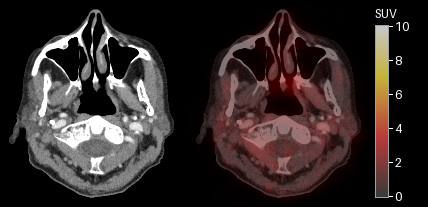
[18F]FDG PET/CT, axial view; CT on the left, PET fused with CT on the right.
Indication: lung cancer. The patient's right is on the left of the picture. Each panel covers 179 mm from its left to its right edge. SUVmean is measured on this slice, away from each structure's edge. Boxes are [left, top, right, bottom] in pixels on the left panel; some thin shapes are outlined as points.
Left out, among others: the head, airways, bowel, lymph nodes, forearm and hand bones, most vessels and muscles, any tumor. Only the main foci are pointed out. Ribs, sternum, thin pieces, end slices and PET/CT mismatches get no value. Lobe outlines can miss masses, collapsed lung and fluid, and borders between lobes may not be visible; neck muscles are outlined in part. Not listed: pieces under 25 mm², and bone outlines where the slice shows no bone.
Level of the upper cervical spine.
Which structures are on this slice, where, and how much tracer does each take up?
Cervical vertebrae (parts of two levels), [58, 116, 123, 147] and [92, 122, 101, 134] and [92, 158, 101, 172], SUVmean 1.1.